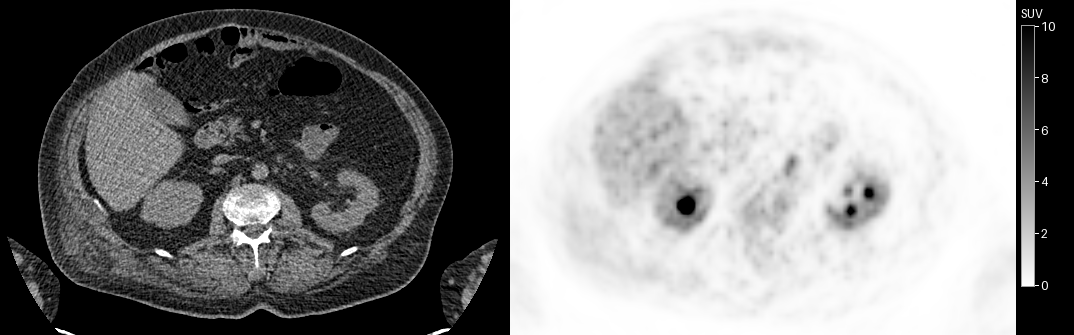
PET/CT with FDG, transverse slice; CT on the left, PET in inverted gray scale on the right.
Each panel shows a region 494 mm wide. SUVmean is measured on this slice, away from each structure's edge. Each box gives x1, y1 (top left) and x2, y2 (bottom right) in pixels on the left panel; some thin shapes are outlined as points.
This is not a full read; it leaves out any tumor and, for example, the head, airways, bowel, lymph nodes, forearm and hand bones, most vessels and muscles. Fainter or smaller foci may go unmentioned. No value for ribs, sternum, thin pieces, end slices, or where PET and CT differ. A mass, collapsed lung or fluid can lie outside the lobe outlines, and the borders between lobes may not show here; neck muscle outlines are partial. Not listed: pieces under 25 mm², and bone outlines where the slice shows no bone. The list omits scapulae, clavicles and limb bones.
Abdomen.
Gallbladder x1=141 y1=85 x2=185 y2=124: SUVmean 2.1, below the liver. Left kidney x1=311 y1=169 x2=377 y2=231: SUVmean 4.3, above the liver. The right kidney is at x1=141 y1=180 x2=202 y2=227, SUVmean 6.3, well above the liver. Liver x1=84 y1=72 x2=184 y2=210: SUVmean 2.5. Pancreas x1=221 y1=117 x2=247 y2=144: SUVmean 1.5, below the liver. The aorta is at x1=251 y1=162 x2=268 y2=179, SUVmean 1.0, below the liver. Inferior vena cava: x1=215 y1=154 x2=234 y2=162. Left deep back muscles x1=263 y1=240 x2=328 y2=290: SUVmean 0.7. Right deep back muscles, x1=183 y1=248 x2=253 y2=293, SUVmean 0.6. The left psoas is at x1=281 y1=197 x2=300 y2=227, SUVmean 0.5. Right psoas x1=211 y1=203 x2=224 y2=233: SUVmean 0.9. Vertebra, x1=223 y1=194 x2=280 y2=224 and outline 269,230 271,230 268,234 269,241 262,241 257,245 256,266 255,251 252,245 249,243 238,244 233,239 233,233 238,231 249,239 255,240, SUVmean 2.5. Right rib at x1=155 y1=248 x2=170 y2=256. The left rib is at x1=342 y1=246 x2=356 y2=255.
Increased uptake in or close to the left kidney lies at x1=318 y1=181 x2=373 y2=228 and x1=334 y1=187 x2=342 y2=195; highest among them: peak above SUV 10, the top of the scale. On PET there is increased uptake at x1=155 y1=184 x2=195 y2=229, in or next to the right kidney (peak above SUV 10, the top of the scale).
Further areas of uptake in the abdomen or pelvis: x1=276 y1=158 x2=284 y2=174; peak SUV 5.8 in this picture.